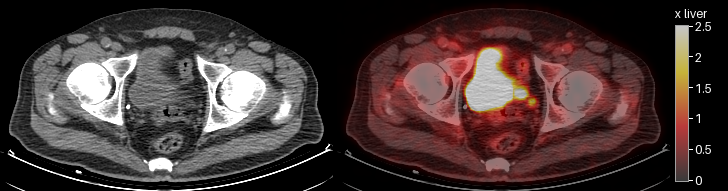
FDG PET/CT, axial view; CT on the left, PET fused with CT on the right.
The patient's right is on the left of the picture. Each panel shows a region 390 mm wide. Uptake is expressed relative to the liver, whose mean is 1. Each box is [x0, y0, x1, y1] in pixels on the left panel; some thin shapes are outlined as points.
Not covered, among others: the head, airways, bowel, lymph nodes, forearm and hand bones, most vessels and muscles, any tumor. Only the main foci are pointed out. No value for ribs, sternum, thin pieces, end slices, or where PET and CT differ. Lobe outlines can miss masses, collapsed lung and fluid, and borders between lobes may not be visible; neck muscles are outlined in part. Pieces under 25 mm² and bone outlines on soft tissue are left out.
Pelvic level.
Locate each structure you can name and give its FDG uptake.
[{"structure": "urinary bladder", "location": "[130, 47, 166, 106]", "uptake": "peak above 2.5 times the liver's mean, the top of the scale"}, {"structure": "left femoral artery", "location": "[224, 44, 234, 53]"}, {"structure": "right femoral artery", "location": "[101, 38, 110, 47]"}, {"structure": "left femoral vein", "location": "[214, 48, 224, 56]"}, {"structure": "right femoral vein", "location": "[111, 42, 121, 51]"}, {"structure": "left gluteus maximus", "location": "outline 291,122 297,125 295,133 274,147 220,160 197,169 185,170 181,167 185,161 213,145 273,130", "uptake": "mean uptake 0.3 times the liver's"}, {"structure": "right gluteus maximus", "location": "outline 38,120 114,143 138,158 141,167 134,169 88,151 55,146 36,131 35,123", "uptake": "mean uptake 0.3 times the liver's"}, {"structure": "right gluteus medius", "location": "[34, 79, 52, 118]", "uptake": "mean uptake 0.4 times the liver's"}, {"structure": "right gluteus minimus", "location": "[51, 95, 74, 112]"}, {"structure": "left iliopsoas", "location": "[229, 50, 259, 68]", "uptake": "mean uptake 0.3 times the liver's"}, {"structure": "right iliopsoas", "location": "[77, 42, 103, 57]", "uptake": "mean uptake 0.4 times the liver's"}, {"structure": "left hip bone around the acetabulum", "location": "[197, 57, 246, 131]", "uptake": "mean uptake 0.5 times the liver's"}, {"structure": "right hip bone around the acetabulum", "location": "[83, 54, 136, 124]", "uptake": "mean uptake 0.5 times the liver's"}, {"structure": "coccyx or lowest sacrum", "location": "[143, 159, 179, 170]"}, {"structure": "left femur", "location": "[222, 70, 266, 113] and [277, 100, 289, 118]", "uptake": "mean uptake 0.2 times the liver's"}, {"structure": "right femur", "location": "[67, 62, 109, 105]", "uptake": "mean uptake 0.3 times the liver's"}]
On PET there is increased uptake at [129, 49, 189, 110], in or next to the urinary bladder (peak above 2.5 times the liver's mean, the top of the scale).